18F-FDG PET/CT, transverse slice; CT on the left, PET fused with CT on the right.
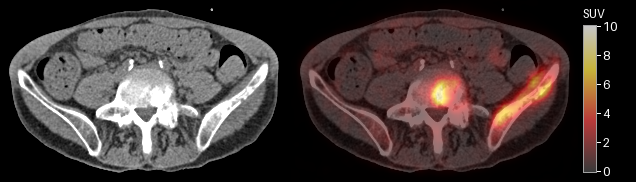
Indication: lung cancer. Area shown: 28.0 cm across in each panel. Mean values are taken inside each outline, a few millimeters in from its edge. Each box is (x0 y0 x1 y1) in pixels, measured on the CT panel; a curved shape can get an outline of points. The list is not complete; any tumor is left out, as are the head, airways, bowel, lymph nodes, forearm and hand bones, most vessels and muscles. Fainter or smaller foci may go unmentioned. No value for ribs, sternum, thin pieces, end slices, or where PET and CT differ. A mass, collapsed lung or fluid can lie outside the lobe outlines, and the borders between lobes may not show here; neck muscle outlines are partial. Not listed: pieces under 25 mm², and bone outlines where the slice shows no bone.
Level of the iliac crests.
Structures:
- Left common iliac artery: (160 60 171 70)
- Right common iliac artery: (121 59 133 70)
- Left common iliac vein: (144 62 157 68)
- Right common iliac vein: (114 68 125 81)
- Left deep back muscles: (155 131 194 165); SUVmean 0.5
- Right deep back muscles: (103 129 140 165); SUVmean 0.6
- Left gluteus medius: outline 263,88 262,102 250,118 228,136 215,138 224,120 237,108 253,101; SUVmean 0.8
- Right gluteus medius: outline 23,94 33,97 63,120 73,129 79,141 70,141 41,121 27,107; SUVmean 0.6
- Left psoas: (177 68 216 101); SUVmean 0.6
- Right psoas: (75 72 114 104); SUVmean 0.7
- Left ilium: outline 265,62 267,73 264,80 243,103 227,114 206,149 199,152 196,137 205,114 240,93; SUVmean 1.8 away from the focus
- Right ilium: outline 16,68 22,68 34,86 53,104 89,119 100,141 97,156 87,150 63,118 21,87; SUVmean 1.2
- Vertebrae (parts of two levels): outline 125,79 158,87 169,84 172,100 194,108 197,115 179,113 175,126 170,126 163,116 156,116 149,128 149,152 144,152 142,131 134,121 125,121 119,126 117,121 96,115 99,108 115,100 116,91 and (159 117 166 123); SUVmean 1.4 away from the focus
There is a focus of increased uptake at the edge of the spine (peak SUV 9.0 in this picture), at (139 79 167 105). An area of increased uptake lies at the edge of the left ilium, covering (203 72 260 126); peak SUV 7.2 in this picture.